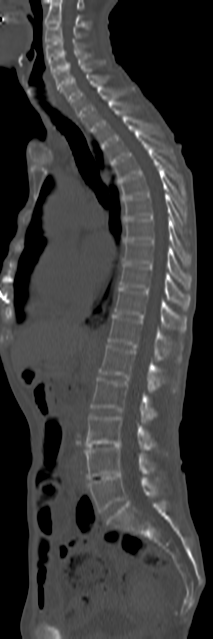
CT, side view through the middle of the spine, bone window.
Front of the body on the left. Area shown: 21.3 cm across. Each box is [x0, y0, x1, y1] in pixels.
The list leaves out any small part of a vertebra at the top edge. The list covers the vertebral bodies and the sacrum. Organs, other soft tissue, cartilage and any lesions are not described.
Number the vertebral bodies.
The vertebral bodies shown are:
C2: [44, 0, 63, 26] (only partly shown)
C3: [46, 27, 62, 41]
C4: [46, 42, 63, 56]
C5: [50, 56, 65, 70]
C6: [55, 69, 70, 84]
C7: [63, 82, 77, 96]
T1: [71, 96, 87, 112]
T2: [83, 111, 100, 128]
T3: [95, 125, 112, 144]
T4: [105, 140, 126, 160]
T5: [114, 157, 138, 179]
T6: [121, 177, 147, 197]
T7: [125, 198, 151, 218]
T8: [126, 219, 152, 239]
T9: [124, 243, 152, 263]
T10: [121, 267, 151, 287]
T11: [116, 290, 147, 314]
T12: [108, 318, 141, 344]
L1: [102, 347, 133, 375]
L2: [92, 378, 126, 409]
L3: [88, 417, 121, 443]
L4: [86, 447, 120, 476]
L5: [90, 475, 125, 509]
Sacrum and coccyx: [106, 501, 199, 614]